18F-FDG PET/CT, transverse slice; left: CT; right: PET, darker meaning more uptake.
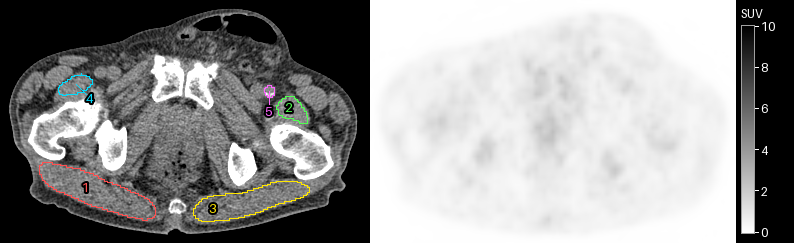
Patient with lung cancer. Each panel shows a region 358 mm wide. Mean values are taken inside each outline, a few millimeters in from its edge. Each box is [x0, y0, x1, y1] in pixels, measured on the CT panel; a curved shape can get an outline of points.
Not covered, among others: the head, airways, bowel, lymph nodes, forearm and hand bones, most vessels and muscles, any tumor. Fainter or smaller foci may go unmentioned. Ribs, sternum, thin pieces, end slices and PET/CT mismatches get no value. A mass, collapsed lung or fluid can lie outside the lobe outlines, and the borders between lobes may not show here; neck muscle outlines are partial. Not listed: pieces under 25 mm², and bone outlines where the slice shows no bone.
Pelvic level.
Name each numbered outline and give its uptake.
1: right gluteus maximus, SUVmean about 0.6
2: left iliopsoas, SUVmean about 0.7
3: left gluteus maximus, SUVmean about 0.6
4: right iliopsoas, SUVmean about 0.7
5: left femoral artery
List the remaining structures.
Right femoral artery: [94, 67, 104, 77]
Left femoral vein: [253, 85, 261, 92]
Right femoral vein: [108, 67, 118, 77]
Left pubic bone: [185, 62, 217, 109]; SUVmean about 1.6
Left ischium: [228, 143, 255, 184]; SUVmean about 1.4
Right pubic bone: [151, 56, 183, 103]; SUVmean about 1.6
Right ischium: [98, 127, 126, 171]; SUVmean about 1.4
Coccyx or lowest sacrum: [170, 198, 184, 212]
Left femur: [269, 123, 333, 179]; SUVmean about 0.9
Right femur: [28, 97, 103, 159]; SUVmean about 0.9